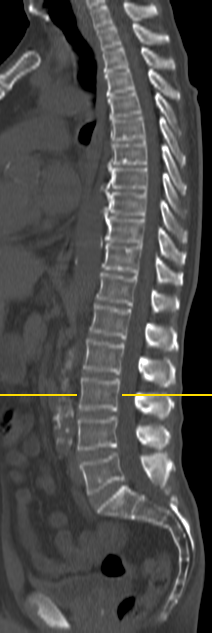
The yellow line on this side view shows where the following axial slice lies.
The slice is at L3.
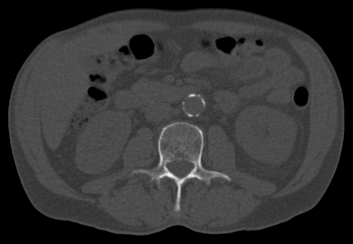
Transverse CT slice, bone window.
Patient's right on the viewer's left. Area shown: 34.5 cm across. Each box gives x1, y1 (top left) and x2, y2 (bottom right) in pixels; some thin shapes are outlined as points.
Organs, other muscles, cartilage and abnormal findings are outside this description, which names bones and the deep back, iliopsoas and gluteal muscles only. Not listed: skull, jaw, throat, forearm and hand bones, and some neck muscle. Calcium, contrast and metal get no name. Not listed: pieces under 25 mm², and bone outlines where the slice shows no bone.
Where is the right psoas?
At x1=124 y1=130 x2=152 y2=166.
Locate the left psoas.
At x1=209 y1=127 x2=234 y2=169.
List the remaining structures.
Left deep back muscles: x1=186 y1=181 x2=254 y2=223
L3 vertebra: outline 173,122 195,125 203,137 201,167 228,176 228,180 223,176 212,176 209,183 195,176 187,178 180,187 178,210 175,210 178,185 172,178 166,175 152,180 149,173 133,172 158,166 161,158 159,134 162,128
Right deep back muscles: x1=104 y1=179 x2=174 y2=224